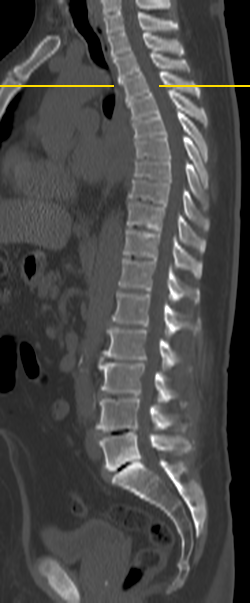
The yellow line on this side view shows where the following axial slice lies.
The slice is at T4.
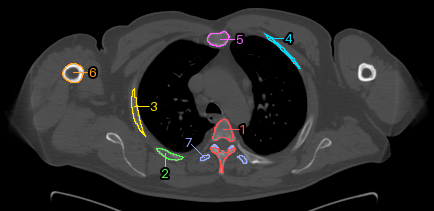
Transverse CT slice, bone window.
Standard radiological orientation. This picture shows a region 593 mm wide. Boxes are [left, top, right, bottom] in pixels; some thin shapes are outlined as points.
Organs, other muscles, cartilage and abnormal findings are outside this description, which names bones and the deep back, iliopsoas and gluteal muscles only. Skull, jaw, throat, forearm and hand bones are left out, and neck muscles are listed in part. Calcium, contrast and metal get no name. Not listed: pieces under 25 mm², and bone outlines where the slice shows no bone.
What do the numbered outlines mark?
1: T4 vertebra
2: right rib
3: right rib
4: left rib
5: sternum
6: right humerus
7: T5 vertebra
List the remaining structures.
Left humerus: [357, 63, 376, 81]
Left scapula: outline 324,138 328,138 331,142 330,144 317,150 314,159 308,167 298,172 293,172 293,170 303,168 311,161 316,148
Right scapula: outline 108,132 116,133 119,136 123,144 126,159 135,169 144,175 137,172 127,163 123,155 122,147 118,143 112,142 106,138
Left deep back muscles: [227, 156, 249, 175]
Right deep back muscles: [190, 157, 218, 174]
Left rib: outline 310,116 312,120 306,136 296,148 292,149 296,145 303,127 309,120